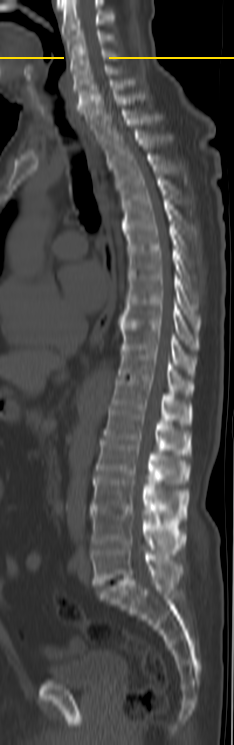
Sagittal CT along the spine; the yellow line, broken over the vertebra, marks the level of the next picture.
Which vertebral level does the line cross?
The line runs through the body of C4.
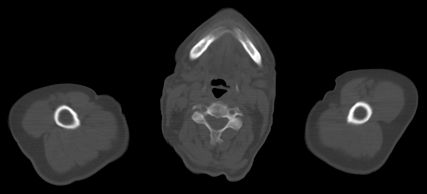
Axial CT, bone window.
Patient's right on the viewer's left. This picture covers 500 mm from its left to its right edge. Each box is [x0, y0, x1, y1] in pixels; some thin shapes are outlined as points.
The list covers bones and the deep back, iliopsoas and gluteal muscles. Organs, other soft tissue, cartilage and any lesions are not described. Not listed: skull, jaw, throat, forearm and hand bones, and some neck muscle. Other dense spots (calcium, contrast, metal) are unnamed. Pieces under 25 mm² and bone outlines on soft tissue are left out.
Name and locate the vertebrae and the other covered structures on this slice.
| Structure | Location |
|---|---|
| C4 vertebra | [192, 103, 241, 143] and [193, 105, 201, 108] |
| part of C5 | [192, 112, 201, 117] |
| left humerus | [346, 101, 372, 124] |
| right humerus | [54, 105, 79, 129] |